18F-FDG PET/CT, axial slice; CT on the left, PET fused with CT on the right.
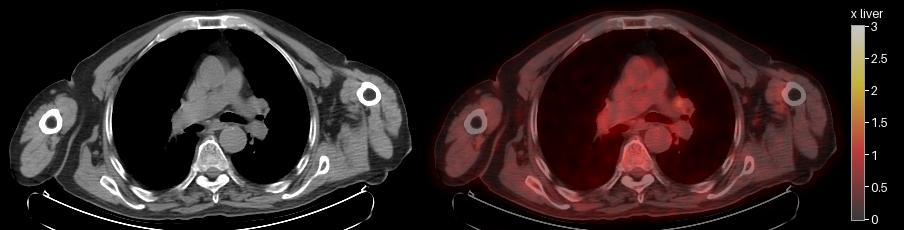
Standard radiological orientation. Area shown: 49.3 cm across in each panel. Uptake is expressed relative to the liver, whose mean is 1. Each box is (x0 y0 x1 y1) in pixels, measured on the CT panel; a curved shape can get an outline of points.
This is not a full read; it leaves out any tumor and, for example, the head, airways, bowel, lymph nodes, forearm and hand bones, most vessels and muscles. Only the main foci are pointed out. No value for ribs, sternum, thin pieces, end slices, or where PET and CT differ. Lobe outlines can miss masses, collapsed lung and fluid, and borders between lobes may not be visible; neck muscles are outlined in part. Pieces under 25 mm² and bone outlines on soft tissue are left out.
The slice passes through the chest.
Left lower lobe (232 139 295 183): mean uptake 0.3 times the liver's. Right lower lobe, (122 134 197 188), mean uptake 0.3 times the liver's. Left upper lobe (226 30 309 160): mean uptake 0.2 times the liver's. Right upper lobe, (112 30 218 157), mean uptake 0.2 times the liver's. The aorta is at (219 126 247 152) and (199 57 225 87), mean uptake 0.7 times the liver's. Pulmonary artery, outline 231,71 239,74 238,94 252,109 253,118 262,125 262,133 254,134 229,104 209,116 180,123 180,115 218,89, mean uptake 0.8 times the liver's. Left deep back muscles (221 185 245 201): mean uptake 0.4 times the liver's. Right deep back muscles (182 187 210 203): mean uptake 0.3 times the liver's. Left humerus (357 82 379 105): mean uptake 0.2 times the liver's. The right humerus is at (40 108 62 133), mean uptake 0.2 times the liver's. Left scapula: outline 324,155 329,160 328,169 314,176 297,194 284,198 283,194 292,194 307,182 318,169 320,158. Right scapula: outline 103,175 108,175 112,178 122,197 127,202 134,205 143,204 143,207 133,207 117,194 111,192 100,181. Sternum at (192 16 225 28). Vertebrae (parts of three levels), (195 140 227 171) and (218 175 225 179) and (197 177 228 191) and (213 193 217 201), mean uptake 1.0 times the liver's. Right ribs at (106 105 111 141) and (112 159 125 179) and (177 167 196 190) and (133 188 155 200). Left ribs: (266 39 300 79) and (309 120 314 145) and (297 158 307 173) and (227 167 239 183) and (266 182 287 192).